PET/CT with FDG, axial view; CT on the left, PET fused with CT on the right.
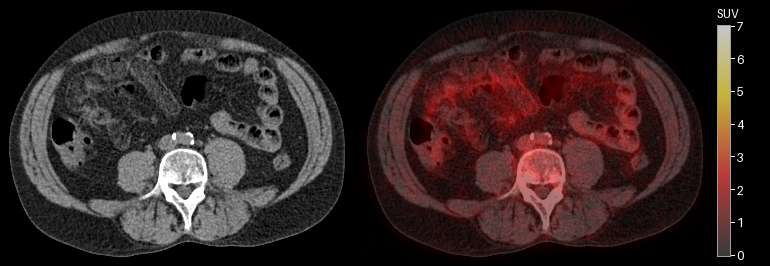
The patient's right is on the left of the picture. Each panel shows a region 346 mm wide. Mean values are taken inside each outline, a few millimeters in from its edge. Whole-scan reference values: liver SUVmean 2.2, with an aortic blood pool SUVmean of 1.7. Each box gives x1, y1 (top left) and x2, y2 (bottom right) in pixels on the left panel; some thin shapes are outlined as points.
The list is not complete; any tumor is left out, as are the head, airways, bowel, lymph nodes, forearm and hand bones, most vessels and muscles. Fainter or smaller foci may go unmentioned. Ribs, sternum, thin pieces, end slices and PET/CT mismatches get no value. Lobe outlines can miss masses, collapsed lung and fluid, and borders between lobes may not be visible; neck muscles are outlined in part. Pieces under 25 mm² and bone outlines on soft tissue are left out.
Abdomen.
| Structure | Location | Uptake |
|---|---|---|
| left common iliac artery | x1=185 y1=133 x2=193 y2=143 | - |
| right common iliac artery | x1=172 y1=132 x2=184 y2=142 | - |
| inferior vena cava | x1=159 y1=135 x2=175 y2=149 | - |
| left deep back muscles | x1=194 y1=198 x2=247 y2=237 | SUVmean about 0.6 |
| right deep back muscles | x1=123 y1=203 x2=181 y2=242 | SUVmean about 0.7 |
| left psoas | x1=206 y1=139 x2=242 y2=185 | SUVmean about 0.9 |
| right psoas | x1=120 y1=150 x2=155 y2=189 | SUVmean about 0.9 |
| vertebra | x1=143 y1=149 x2=205 y2=228 | SUVmean about 1.8 |